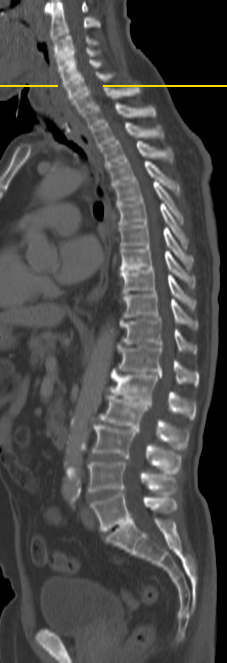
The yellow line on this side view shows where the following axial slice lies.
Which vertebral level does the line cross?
Level: C6.
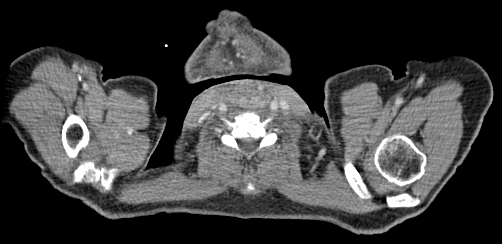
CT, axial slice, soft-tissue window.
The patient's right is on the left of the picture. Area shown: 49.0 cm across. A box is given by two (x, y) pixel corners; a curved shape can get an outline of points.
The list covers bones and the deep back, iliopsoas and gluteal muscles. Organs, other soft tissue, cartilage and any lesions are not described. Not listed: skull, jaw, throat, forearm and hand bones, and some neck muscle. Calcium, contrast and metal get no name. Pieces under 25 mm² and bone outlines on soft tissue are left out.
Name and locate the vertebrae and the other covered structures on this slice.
[{"structure": "C6 vertebra", "location": "(224, 114)-(270, 136) and (221, 135)-(234, 147) and (260, 134)-(276, 147)"}, {"structure": "part of C7", "location": "(261, 135)-(271, 142)"}, {"structure": "left clavicle", "location": "(345, 163)-(369, 197)"}, {"structure": "right clavicle", "location": "(101, 169)-(118, 188)"}, {"structure": "left humerus", "location": "(375, 135)-(425, 185)"}, {"structure": "right humerus", "location": "(62, 115)-(88, 158)"}, {"structure": "left scapula", "location": "(388, 193)-(417, 206)"}, {"structure": "right scapula", "location": "(74, 162)-(100, 181)"}, {"structure": "left deep back muscles (part)", "location": "(257, 155)-(282, 183)"}, {"structure": "right deep back muscles (part)", "location": "(212, 152)-(239, 182)"}]